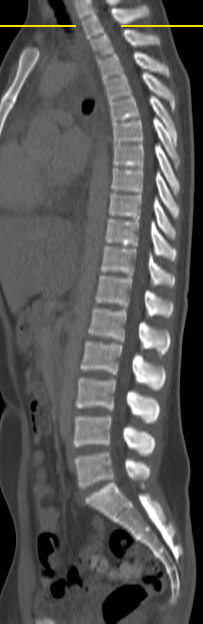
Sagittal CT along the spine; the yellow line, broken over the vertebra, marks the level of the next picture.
The line crosses the T1 vertebral body.
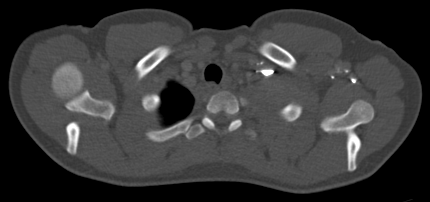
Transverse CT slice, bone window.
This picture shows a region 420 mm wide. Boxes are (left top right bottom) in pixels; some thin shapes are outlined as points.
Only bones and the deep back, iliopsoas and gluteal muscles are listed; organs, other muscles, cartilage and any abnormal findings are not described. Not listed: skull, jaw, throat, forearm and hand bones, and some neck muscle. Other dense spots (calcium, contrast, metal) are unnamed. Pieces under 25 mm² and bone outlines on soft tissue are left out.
| Structure | Location |
|---|---|
| T1 vertebra | (206 91 238 113) and (223 122 241 133) and (205 124 213 129) |
| part of T2 | (186 124 204 138) and (202 117 213 124) and (246 130 255 136) and (231 120 241 123) |
| left 1st rib | (280 105 301 121) and (241 99 246 104) |
| right 1st rib | (143 94 159 110) |
| right 2nd rib | outline 193,117 191,124 184,132 169,136 165,140 152,140 146,135 151,131 173,127 |
| left clavicle | (257 41 296 71) |
| right clavicle | (135 45 173 85) |
| right humerus | (51 62 85 101) |
| left scapula | (320 99 374 170) |
| right scapula | outline 86,88 96,99 110,99 114,111 108,119 90,116 80,119 73,154 66,147 65,129 79,116 63,102 77,97 |
| left deep back muscles | (225 133 258 161) |
| right deep back muscles | (182 133 215 160) |